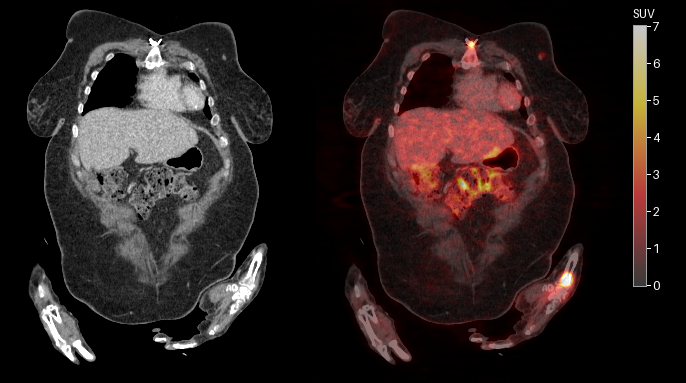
PET/CT with FDG, coronal reformat; CT on the left, PET fused with CT on the right.
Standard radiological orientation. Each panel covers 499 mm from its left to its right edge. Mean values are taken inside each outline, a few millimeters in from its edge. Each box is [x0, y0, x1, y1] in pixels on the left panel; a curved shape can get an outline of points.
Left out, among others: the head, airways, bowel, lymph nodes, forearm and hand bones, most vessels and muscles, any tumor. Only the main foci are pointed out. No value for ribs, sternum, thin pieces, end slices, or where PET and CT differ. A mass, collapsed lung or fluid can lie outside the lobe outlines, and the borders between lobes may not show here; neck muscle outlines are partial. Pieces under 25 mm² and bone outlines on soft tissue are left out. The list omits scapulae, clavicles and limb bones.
The plane lies in the front part of the trunk.
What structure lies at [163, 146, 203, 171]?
Stomach with its contents, mean SUV 0.9; in or next to it: SUV up to 4.8 here.
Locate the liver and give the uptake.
At [79, 106, 198, 169]; mean SUV 2.0.
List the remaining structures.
Sternum: [146, 39, 162, 68]
Left ribs: [190, 61, 194, 68] and [200, 80, 204, 88] and [209, 97, 213, 105] and [211, 114, 218, 123] and [220, 136, 227, 144]
Left ventricle: [188, 91, 199, 106]
Heart muscle: [180, 81, 204, 109]
Upper lobe of the left lung: [204, 104, 211, 118] and [188, 72, 198, 80]
Right ventricle: [138, 67, 185, 111]; mean SUV 1.1
Middle lobe of the right lung: [82, 66, 137, 113]; mean SUV 0.4
Upper lobe of the right lung: [103, 53, 135, 68]
Right ribs: [106, 53, 112, 60] and [91, 71, 96, 78] and [84, 86, 89, 93] and [77, 104, 81, 111] and [72, 124, 76, 135]
There is a focus of increased uptake at the edge of the sternum (SUV up to 6.6 here), at [152, 40, 158, 47].
There is increased uptake outside the named organs at [244, 272, 256, 285], [162, 177, 173, 189], [141, 178, 152, 189] and [155, 191, 159, 193] (brightest of these: peak above the display maximum of SUV 7).